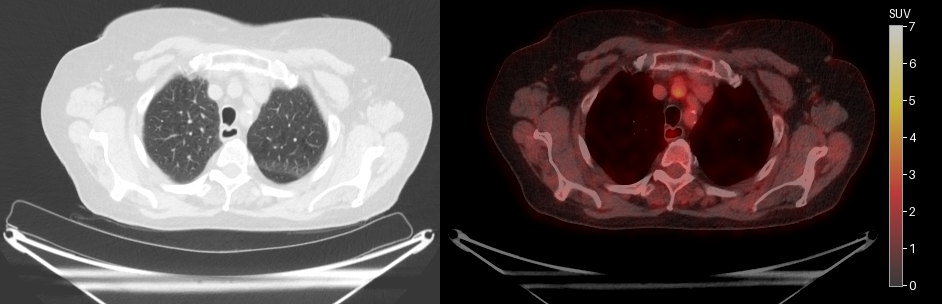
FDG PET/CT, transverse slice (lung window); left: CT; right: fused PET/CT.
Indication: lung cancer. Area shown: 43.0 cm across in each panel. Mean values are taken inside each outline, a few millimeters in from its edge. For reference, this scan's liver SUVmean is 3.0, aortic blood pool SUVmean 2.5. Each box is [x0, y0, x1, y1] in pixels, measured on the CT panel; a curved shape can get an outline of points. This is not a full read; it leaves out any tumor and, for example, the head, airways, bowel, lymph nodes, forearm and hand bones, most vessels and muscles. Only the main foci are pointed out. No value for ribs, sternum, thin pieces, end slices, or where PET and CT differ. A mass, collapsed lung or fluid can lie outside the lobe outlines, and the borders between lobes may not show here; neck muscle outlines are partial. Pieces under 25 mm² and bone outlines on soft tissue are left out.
Chest.
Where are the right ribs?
At [137, 92, 152, 114] and [135, 138, 148, 167] and outline 209,172 196,192 173,192 166,188 191,184.
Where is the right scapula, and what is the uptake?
Outline 92,130 106,134 107,156 115,171 123,179 148,189 155,198 155,205 146,194 134,188 128,188 119,199 112,197 114,176 105,160 103,145 90,136; SUVmean about 1.2.
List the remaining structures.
Left upper lobe: [247, 86, 328, 176]; SUVmean about 0.5, well below the liver
Left deep back muscles: [233, 185, 264, 206]; SUVmean about 1.3
Left lower lobe: [263, 171, 300, 183]
Right upper lobe: [143, 75, 222, 182]; SUVmean about 0.5, well below the liver
Right deep back muscles: [199, 184, 224, 206]; SUVmean about 1.3
Sternum: [209, 50, 271, 74]
Vertebrae (parts of three levels): [233, 140, 242, 144] and [213, 143, 250, 198] and [198, 185, 207, 194]; SUVmean about 1.9
Left ribs: [284, 71, 297, 87] and [328, 117, 338, 145] and [311, 160, 329, 180] and [261, 186, 289, 196]
Left scapula: outline 371,146 381,146 383,150 370,164 370,177 360,204 353,205 360,190 352,184 333,188 312,204 327,189 354,177 365,151; SUVmean about 1.2